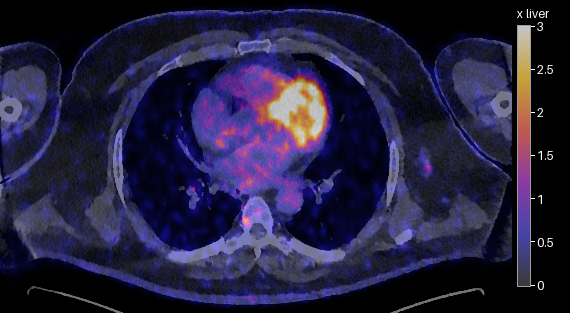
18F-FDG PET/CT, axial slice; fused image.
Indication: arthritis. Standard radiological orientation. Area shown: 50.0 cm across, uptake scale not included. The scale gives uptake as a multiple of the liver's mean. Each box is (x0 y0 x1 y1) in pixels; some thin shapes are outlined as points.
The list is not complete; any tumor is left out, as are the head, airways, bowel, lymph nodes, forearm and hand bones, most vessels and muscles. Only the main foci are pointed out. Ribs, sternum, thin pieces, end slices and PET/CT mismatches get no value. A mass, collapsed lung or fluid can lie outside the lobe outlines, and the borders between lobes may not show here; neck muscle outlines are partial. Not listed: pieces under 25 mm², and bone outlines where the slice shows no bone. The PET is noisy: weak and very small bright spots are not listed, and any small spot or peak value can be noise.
Chest.
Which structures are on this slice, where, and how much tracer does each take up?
| Structure | Location | Uptake |
|---|---|---|
| left lower lobe | (285 146 389 249) | - |
| right lower lobe | (127 163 240 249) | - |
| right middle lobe | (123 60 223 172) | - |
| left upper lobe | outline 299,54 317,55 357,78 377,109 387,145 361,146 324,171 307,172 330,139 335,106 332,91 316,61 311,57 301,59 296,56 | mean uptake 0.2 times the liver's |
| myocardium | (268 81 330 154) | mean uptake 2.7 times the liver's |
| left atrium | (221 133 294 186) | mean uptake 1.0 times the liver's |
| right atrium | (192 91 231 149) | mean uptake 0.8 times the liver's |
| left ventricle | (266 96 317 146) | mean uptake 2.2 times the liver's |
| right ventricle | (229 65 296 109) | mean uptake 1.1 times the liver's |
| aorta | (232 110 260 137) and (275 187 303 212) | mean uptake 0.9 times the liver's |
| left deep back muscles | (261 248 303 272) | mean uptake 0.2 times the liver's |
| right deep back muscles | (212 248 251 271) | mean uptake 0.3 times the liver's |
| left humerus | (491 91 511 116) | mean uptake 0.1 times the liver's |
| right humerus | (0 97 20 120) | mean uptake 0.2 times the liver's |
| left scapula | (396 230 410 243) | - |
| sternum | (237 39 271 54) | - |
| vertebrae (parts of two levels) | outline 255,196 268,206 271,231 255,222 246,234 256,241 269,235 283,238 291,244 289,251 284,252 272,243 261,246 245,243 231,252 224,251 229,239 245,234 242,210 and (255 247 260 257) | mean uptake 0.8 times the liver's |
| right ribs | (158 58 180 74) and (114 128 123 203) and (167 238 228 261) | - |
| left ribs | (328 53 364 84) and (388 141 397 204) and outline 289,237 318,250 344,250 345,254 337,260 317,259 294,249 287,240 | - |